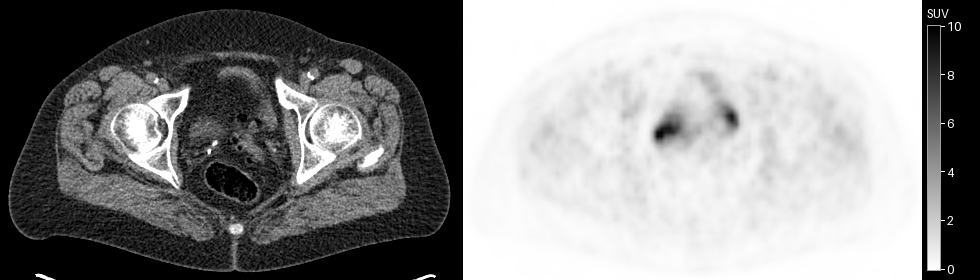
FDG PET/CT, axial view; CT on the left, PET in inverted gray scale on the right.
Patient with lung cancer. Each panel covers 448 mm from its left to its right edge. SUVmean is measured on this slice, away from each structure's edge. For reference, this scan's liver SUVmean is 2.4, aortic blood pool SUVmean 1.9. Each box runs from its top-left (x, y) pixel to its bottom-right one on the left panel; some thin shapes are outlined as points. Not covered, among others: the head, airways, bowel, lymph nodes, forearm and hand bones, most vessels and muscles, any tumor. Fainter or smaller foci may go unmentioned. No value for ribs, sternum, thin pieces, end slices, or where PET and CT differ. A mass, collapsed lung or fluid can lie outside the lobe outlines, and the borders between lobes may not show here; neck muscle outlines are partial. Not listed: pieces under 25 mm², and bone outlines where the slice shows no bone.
Pelvic level.
The bladder is at (191, 122) to (218, 136) and (262, 100) to (276, 128) and (251, 77) to (259, 89), peak above the display maximum of SUV 10. The left femoral artery is at (308, 69) to (319, 78). The right femoral artery is at (146, 73) to (157, 83). The left femoral vein is at (298, 73) to (310, 86). Right femoral vein: (157, 78) to (168, 91). Left gluteus maximus (258, 167) to (402, 240): mean SUV 0.7. The right gluteus maximus is at (61, 165) to (208, 238), mean SUV 0.7. The right gluteus medius is at (60, 118) to (91, 164), mean SUV 1.3. The right gluteus minimus is at (86, 116) to (102, 154). The left iliopsoas muscle is at (317, 75) to (353, 100), mean SUV 0.9. Right iliopsoas muscle (111, 73) to (151, 95): mean SUV 0.9. The left pelvic bone around the acetabulum is at outline (277, 78) (295, 92) (316, 99) (314, 114) (312, 112) (305, 122) (305, 137) (334, 155) (330, 163) (302, 183) (297, 183) (301, 160) (297, 116) (278, 101) (274, 84), mean SUV 1.3. Right pelvic bone around the acetabulum outline (188, 87) (187, 104) (174, 118) (171, 129) (170, 161) (177, 178) (174, 186) (129, 155) (150, 147) (157, 140) (158, 132) (163, 131) (163, 119) (159, 115) (155, 117) (147, 108) (147, 102): mean SUV 1.3. Coccyx or lowest sacrum at (229, 224) to (242, 234). The left femur is at (309, 103) to (361, 153) and (362, 147) to (382, 166), mean SUV 0.8. Right femur, (110, 103) to (160, 153), mean SUV 0.6.